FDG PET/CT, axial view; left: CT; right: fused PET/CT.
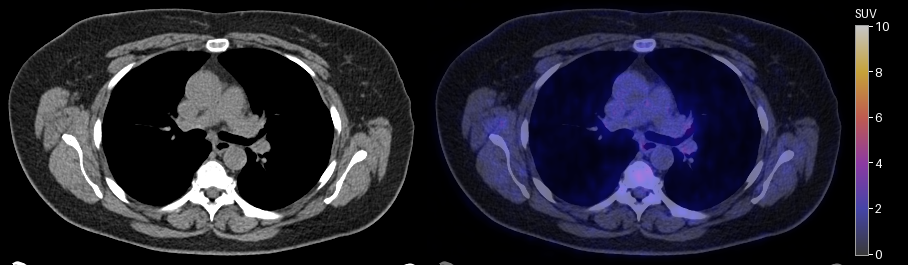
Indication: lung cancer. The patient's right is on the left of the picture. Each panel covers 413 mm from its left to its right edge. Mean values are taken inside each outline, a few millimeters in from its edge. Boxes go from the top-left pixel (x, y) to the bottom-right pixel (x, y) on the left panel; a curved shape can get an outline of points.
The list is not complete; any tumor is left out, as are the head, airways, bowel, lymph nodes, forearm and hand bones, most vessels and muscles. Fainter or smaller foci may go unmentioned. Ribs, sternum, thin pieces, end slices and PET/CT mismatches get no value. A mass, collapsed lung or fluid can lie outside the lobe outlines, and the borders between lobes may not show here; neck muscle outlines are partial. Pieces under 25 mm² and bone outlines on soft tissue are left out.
Thoracic level.
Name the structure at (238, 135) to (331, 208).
Left lower lobe, SUVmean 0.7.
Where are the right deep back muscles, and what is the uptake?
At (171, 206) to (207, 227); SUVmean 0.7.
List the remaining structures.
Sternum: (206, 39) to (228, 51)
Vertebrae (parts of two levels): (197, 162) to (230, 188) and (192, 194) to (231, 219) and (197, 194) to (205, 198); SUVmean 2.3
Aorta: (186, 71) to (220, 107) and (223, 145) to (247, 170); SUVmean 1.7
Right lower lobe: (106, 140) to (210, 204); SUVmean 0.7
Left upper lobe: (218, 49) to (333, 139); SUVmean 0.7
Left ribs: (288, 57) to (314, 74) and (331, 106) to (340, 133) and (318, 162) to (334, 188) and outline (232, 182) (234, 191) (243, 201) (276, 216) (261, 218) (247, 214) (227, 190)
Right ribs: (109, 65) to (131, 87) and (95, 120) to (100, 147) and (107, 178) to (128, 202) and (164, 182) to (198, 210)
Left deep back muscles: (217, 208) to (253, 230); SUVmean 0.9
Right scapula: outline (66, 134) (73, 136) (77, 141) (81, 150) (84, 172) (97, 186) (101, 197) (96, 194) (83, 174) (78, 152) (64, 140) (63, 136)
Left scapula: outline (361, 150) (366, 153) (364, 158) (350, 167) (336, 196) (329, 202) (325, 202) (325, 199) (334, 193) (337, 182) (352, 157)
Right upper lobe: (103, 52) to (208, 153); SUVmean 0.7
Pulmonary artery: (195, 86) to (256, 139) and (257, 138) to (270, 151); SUVmean 1.8